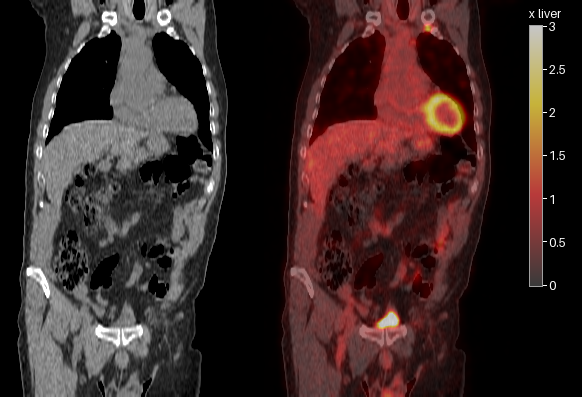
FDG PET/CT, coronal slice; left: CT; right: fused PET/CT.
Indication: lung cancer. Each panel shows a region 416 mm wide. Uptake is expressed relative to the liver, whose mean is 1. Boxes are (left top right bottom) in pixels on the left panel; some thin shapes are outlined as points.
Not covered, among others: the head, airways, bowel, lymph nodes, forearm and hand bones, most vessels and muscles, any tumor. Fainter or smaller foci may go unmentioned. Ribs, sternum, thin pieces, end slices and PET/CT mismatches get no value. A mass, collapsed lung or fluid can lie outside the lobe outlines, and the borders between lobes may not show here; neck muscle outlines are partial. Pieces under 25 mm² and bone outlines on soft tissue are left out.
The plane lies in the front part of the trunk.
Outlined structures:
- Urinary bladder: (114 316 134 327); peak above 3 times the liver's mean, the top of the scale
- Gallbladder: (73 166 81 174)
- Liver: (42 122 149 208); here 1.0 times the whole liver's mean
- Left lower lobe: (199 134 212 149)
- Right lower lobe: outline 56,100 73,100 74,103 95,106 96,109 101,109 102,113 105,113 106,116 111,116 111,118 83,118 82,121 70,121 69,124 63,124 58,133 53,133 46,143 53,116 56,112; mean uptake 0.3 times the liver's
- Right middle lobe: (56 72 114 115); mean uptake 0.3 times the liver's
- Left upper lobe: (153 34 209 133); mean uptake 0.3 times the liver's
- Right upper lobe: (67 31 120 77); mean uptake 0.3 times the liver's
- Pancreas: (116 147 149 171); mean uptake 0.5 times the liver's
- Stomach: (146 134 169 155); mean uptake 1.0 times the liver's
- Left thyroid lobe: (144 3 154 21)
- Right thyroid lobe: (123 0 133 21)
- Myocardium: (151 97 197 133); mean uptake 1.5 times the liver's
- Right atrium: (109 84 134 121); mean uptake 0.8 times the liver's
- Left ventricle: (165 100 192 130); mean uptake 1.2 times the liver's
- Right ventricle: (129 113 165 130); mean uptake 0.8 times the liver's
- Aorta: (121 44 151 105); mean uptake 0.7 times the liver's
- Right external iliac or femoral artery: (81 306 87 315)
- Right external iliac or femoral vein: (83 313 91 327)
- Portal and splenic vein: (105 147 108 149)
- Main pulmonary artery: (145 69 164 99); mean uptake 0.8 times the liver's
- Right gluteus minimus: (34 281 42 305)
- Right iliopsoas: (51 288 76 343); mean uptake 0.4 times the liver's
- Left pubic bone: (122 325 142 346); mean uptake 0.6 times the liver's
- Right pubic bone: (96 325 118 346); mean uptake 0.5 times the liver's
- Right ilium: outline 31,266 33,266 34,269 40,269 44,275 49,291 48,296 46,296 40,281 36,280 35,277 31,277 30,274 27,274 27,269 30,269; mean uptake 0.4 times the liver's
- Left clavicle: (157 13 170 24)
- Right clavicle: (103 13 115 24); mean uptake 0.3 times the liver's
- Right ribs: (99 28 109 37) and (78 44 83 52) and (65 59 69 68) and (57 78 61 87) and (52 94 55 102) and (48 109 52 118) and (43 125 47 137) and (37 147 41 155) and (38 172 43 183)
- Left ribs: (167 28 178 40) and (190 47 193 52) and (202 66 206 74) and (207 84 210 93) and (209 106 213 115) and (210 122 214 133) and (213 147 218 158)
A focus of increased uptake lies in the chest, left of the midline, next to the left clavicle and a left rib, at (160 25 167 30); peak uptake 2.2 times the liver's mean.